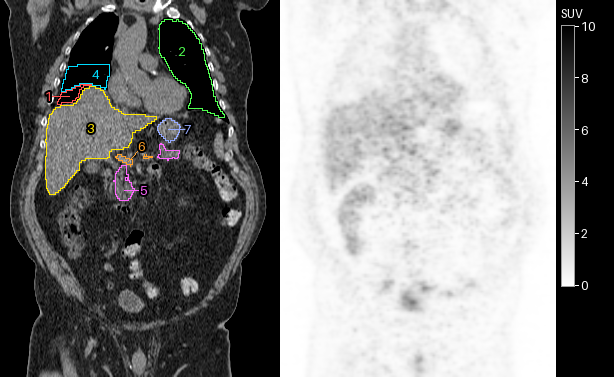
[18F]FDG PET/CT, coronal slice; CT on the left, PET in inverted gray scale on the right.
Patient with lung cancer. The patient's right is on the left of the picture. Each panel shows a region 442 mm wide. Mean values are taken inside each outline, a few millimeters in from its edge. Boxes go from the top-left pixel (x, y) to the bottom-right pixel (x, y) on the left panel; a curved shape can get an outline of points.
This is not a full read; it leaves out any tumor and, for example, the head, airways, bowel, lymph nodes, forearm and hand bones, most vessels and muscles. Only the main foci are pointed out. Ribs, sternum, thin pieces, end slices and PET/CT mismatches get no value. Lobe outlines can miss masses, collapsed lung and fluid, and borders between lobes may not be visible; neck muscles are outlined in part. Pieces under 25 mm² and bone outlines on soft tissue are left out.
The plane lies in the middle of the trunk.
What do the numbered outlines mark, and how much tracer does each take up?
1: right lower lobe
2: left upper lobe, SUVmean about 0.4
3: liver, SUVmean about 2.3
4: right middle lobe, SUVmean about 0.7
5: pancreas, SUVmean about 1.5
6: portal and splenic vein
7: stomach, SUVmean about 2.7; in or next to it: peak SUV 4.3 in this picture
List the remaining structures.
Urinary bladder: (118, 291) to (142, 310); peak SUV 5.2 in this picture
Left lower lobe: (223, 116) to (227, 121)
Right upper lobe: (68, 13) to (117, 65); SUVmean about 0.6
Spleen: (214, 133) to (223, 157)
Left thyroid lobe: (141, 0) to (150, 10)
Right thyroid lobe: (131, 0) to (140, 10)
Myocardium: outline (159, 73) (171, 75) (184, 86) (187, 95) (182, 108) (177, 112) (152, 113) (147, 112) (143, 106) (143, 99) (153, 109) (168, 109) (173, 107) (179, 98) (179, 92) (173, 83) (167, 80) (153, 82) (153, 77); SUVmean about 1.7
Right atrium: (107, 73) to (139, 108); SUVmean about 1.7
Left ventricle: (140, 81) to (178, 108); SUVmean about 2.0
Aorta: (115, 24) to (147, 87); SUVmean about 1.4
Inferior vena cava: (122, 109) to (126, 113)
Pulmonary artery: (138, 53) to (156, 68); SUVmean about 1.1
Left clavicle: (154, 0) to (170, 10)
Right ribs: (102, 6) to (114, 10) and (85, 19) to (92, 23) and (74, 32) to (79, 38) and (65, 47) to (69, 53) and (60, 64) to (64, 70) and (54, 79) to (58, 85) and (48, 96) to (52, 104) and (41, 118) to (45, 125) and (40, 141) to (44, 147)
Left ribs: (169, 8) to (179, 18) and (188, 21) to (192, 29) and (197, 34) to (202, 40) and (204, 49) to (209, 55) and (208, 62) to (213, 70) and (213, 81) to (217, 89) and (219, 99) to (224, 110) and (228, 128) to (232, 136) and (227, 150) to (231, 157)
Further areas of uptake in the abdomen or pelvis: (130, 150) to (133, 153); peak SUV 4.4 in this picture.